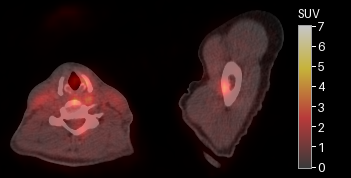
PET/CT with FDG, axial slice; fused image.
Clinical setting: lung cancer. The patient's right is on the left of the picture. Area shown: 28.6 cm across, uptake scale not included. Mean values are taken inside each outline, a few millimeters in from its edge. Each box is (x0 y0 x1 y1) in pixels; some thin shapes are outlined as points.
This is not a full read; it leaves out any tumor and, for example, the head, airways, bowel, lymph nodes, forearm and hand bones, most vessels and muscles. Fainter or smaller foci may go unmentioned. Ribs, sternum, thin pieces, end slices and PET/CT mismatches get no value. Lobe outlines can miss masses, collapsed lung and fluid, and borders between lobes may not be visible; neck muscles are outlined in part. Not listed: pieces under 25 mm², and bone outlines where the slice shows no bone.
Level of the middle cervical spine.
On this slice:
- Left humerus: (222 60 241 104); SUVmean about 1.4
- Cervical vertebrae (parts of two levels): (66 100 77 106) and (49 105 102 133)
Focal uptake in the middle of the neck, near the midline, next to the spine, at (71 96 81 106): peak SUV 3.5 in this picture. Focal uptake in the middle of the neck, near the midline, in front of the spine, at (73 77 89 87): peak SUV 3.2 in this picture. There is a focus of increased uptake in the middle of the neck, left of the midline, next to the spine (peak SUV 3.1 in this picture), at (83 95 92 104). At the edge of a vertebra, degenerative change or muscle can take up FDG; infection, inflammation or a tumor can look the same.